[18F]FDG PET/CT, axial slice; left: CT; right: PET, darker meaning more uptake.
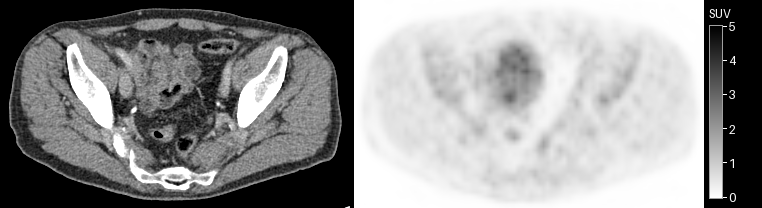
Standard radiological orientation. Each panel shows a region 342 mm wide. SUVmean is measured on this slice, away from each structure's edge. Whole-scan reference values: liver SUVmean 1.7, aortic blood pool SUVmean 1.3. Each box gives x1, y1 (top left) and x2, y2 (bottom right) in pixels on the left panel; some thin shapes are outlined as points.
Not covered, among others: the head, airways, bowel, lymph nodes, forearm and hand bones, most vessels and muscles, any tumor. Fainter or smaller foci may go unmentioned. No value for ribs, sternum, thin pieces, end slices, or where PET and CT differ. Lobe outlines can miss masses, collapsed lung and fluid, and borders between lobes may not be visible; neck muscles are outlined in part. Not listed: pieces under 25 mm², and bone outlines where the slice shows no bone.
Pelvis.
Anatomy and uptake:
Urinary bladder: x1=161 y1=58 x2=167 y2=63
Left external iliac artery: x1=223 y1=57 x2=233 y2=81
Right external iliac artery: x1=114 y1=48 x2=128 y2=64
Left external iliac vein: x1=220 y1=80 x2=230 y2=96
Right iliac vein: x1=120 y1=69 x2=131 y2=96
Left gluteus maximus: x1=217 y1=134 x2=321 y2=182; SUVmean 0.6
Right gluteus maximus: outline 32,122 68,129 124,163 136,184 117,181 61,158 32,133; SUVmean 0.6
Left gluteus medius: x1=252 y1=57 x2=327 y2=139; SUVmean 0.6
Right gluteus medius: outline 34,49 42,54 45,79 51,90 78,120 96,131 97,138 71,124 49,124 32,118 24,104 23,83 26,57; SUVmean 0.6
Left gluteus minimus: outline 297,54 308,57 301,85 287,102 268,118 263,118 265,109 288,82 292,60; SUVmean 0.6
Right gluteus minimus: outline 49,45 59,49 63,75 87,108 88,116 72,108 55,87 46,58; SUVmean 0.6
Left iliopsoas: x1=232 y1=36 x2=286 y2=84; SUVmean 0.7
Right iliopsoas: outline 72,33 87,37 110,57 116,71 113,84 103,84 80,49 64,41; SUVmean 0.8
Left ilium: x1=238 y1=46 x2=287 y2=127; SUVmean 1.2
Right ilium: x1=66 y1=45 x2=111 y2=128 and x1=114 y1=134 x2=125 y2=155; SUVmean 1.1
Sacrum: outline 131,153 134,164 149,174 168,168 184,168 195,174 216,173 210,184 192,181 187,189 169,189 160,182 140,181 131,170; SUVmean 0.8